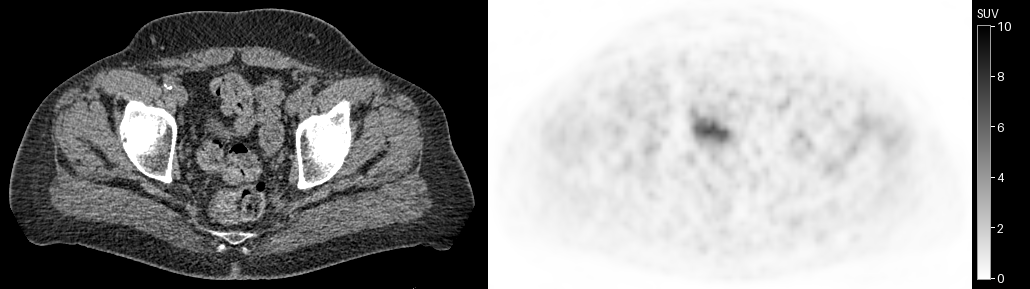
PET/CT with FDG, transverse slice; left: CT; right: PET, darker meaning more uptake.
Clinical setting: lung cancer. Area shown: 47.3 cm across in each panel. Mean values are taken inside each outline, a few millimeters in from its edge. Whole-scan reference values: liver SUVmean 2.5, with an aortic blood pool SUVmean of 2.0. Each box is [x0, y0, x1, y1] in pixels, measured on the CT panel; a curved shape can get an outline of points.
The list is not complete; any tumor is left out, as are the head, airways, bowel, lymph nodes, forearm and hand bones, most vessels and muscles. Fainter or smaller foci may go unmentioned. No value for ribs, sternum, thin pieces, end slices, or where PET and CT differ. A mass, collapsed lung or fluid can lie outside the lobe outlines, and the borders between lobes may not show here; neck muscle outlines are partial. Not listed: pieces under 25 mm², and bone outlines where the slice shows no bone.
Pelvis.
The left external iliac or femoral artery is at [300, 84, 313, 98]. Right external iliac or femoral artery: [164, 78, 174, 89]. Left external iliac or femoral vein [286, 92, 302, 114]: SUVmean about 1.9, below the liver. The right external iliac or femoral vein is at [170, 85, 186, 104]. Left gluteus maximus [261, 179, 425, 252]: SUVmean about 0.9. The right gluteus maximus is at [53, 178, 202, 251], SUVmean about 0.8. The left gluteus medius is at [357, 113, 416, 188], SUVmean about 1.3. Right gluteus medius [55, 113, 103, 178]: SUVmean about 1.2. Left gluteus minimus, [340, 110, 382, 180], SUVmean about 2.0. The right gluteus minimus is at [90, 107, 131, 167], SUVmean about 1.2. Left iliopsoas, [300, 79, 373, 114], SUVmean about 1.0. Right iliopsoas, [103, 72, 169, 107], SUVmean about 1.0. The left ilium and acetabulum are at [297, 101, 350, 188], SUVmean about 1.2. The right ilium and acetabulum are at [120, 99, 176, 183], SUVmean about 1.4. Sacrum: [214, 232, 253, 243].
Further areas of uptake in the abdomen or pelvis: [206, 119, 240, 142]; peak SUV 7.0 in this picture.